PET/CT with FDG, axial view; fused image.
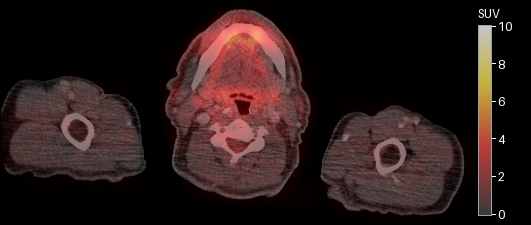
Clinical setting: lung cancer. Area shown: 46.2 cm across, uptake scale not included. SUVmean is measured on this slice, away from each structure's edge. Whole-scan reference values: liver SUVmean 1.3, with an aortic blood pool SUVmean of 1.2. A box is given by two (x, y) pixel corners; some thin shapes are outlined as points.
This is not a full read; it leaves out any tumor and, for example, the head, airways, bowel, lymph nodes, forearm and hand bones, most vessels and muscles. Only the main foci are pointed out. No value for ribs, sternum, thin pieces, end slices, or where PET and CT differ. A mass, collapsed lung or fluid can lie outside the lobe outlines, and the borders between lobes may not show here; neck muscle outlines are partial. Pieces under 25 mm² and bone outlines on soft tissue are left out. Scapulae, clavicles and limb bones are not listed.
Level of the middle cervical spine.
| Structure | Location | Uptake |
|---|---|---|
| cervical vertebra | outline (238, 119) (251, 128) (252, 137) (225, 138) (226, 146) (236, 155) (256, 140) (259, 127) (268, 134) (261, 136) (261, 149) (245, 152) (232, 164) (229, 151) (212, 143) (215, 132) (210, 127) (217, 124) (220, 127) (218, 132) (223, 133) (226, 131) (224, 127) | SUVmean 2.1 |
An area of increased uptake lies at the level of the middle of the neck, over 4 cm in front of the spine, near the midline, covering (202, 21)-(276, 75); peak SUV 5.2 in this picture. Increased uptake at the level of the middle of the neck, near the midline, in front of the spine covers (197, 83)-(278, 110) (peak SUV 4.2 in this picture). There is a focus of increased uptake at the level of the middle of the neck, over 4 cm in front of the spine, near the midline (peak SUV 2.8 in this picture), at (236, 15)-(244, 18).